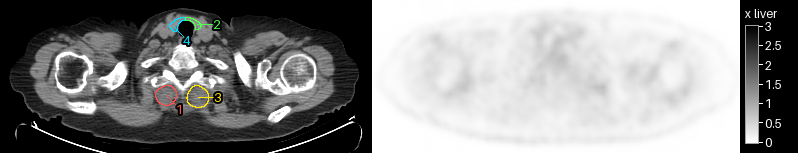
[18F]FDG PET/CT, transverse slice; CT on the left, PET in inverted gray scale on the right.
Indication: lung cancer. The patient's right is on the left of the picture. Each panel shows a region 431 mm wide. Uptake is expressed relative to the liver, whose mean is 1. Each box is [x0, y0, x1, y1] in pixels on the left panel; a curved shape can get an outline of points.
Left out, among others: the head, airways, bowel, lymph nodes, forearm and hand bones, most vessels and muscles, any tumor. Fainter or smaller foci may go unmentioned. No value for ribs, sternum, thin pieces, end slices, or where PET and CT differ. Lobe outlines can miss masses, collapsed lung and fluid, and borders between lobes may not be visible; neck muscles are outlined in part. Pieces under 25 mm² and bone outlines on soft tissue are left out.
The slice passes through the thoracic inlet.
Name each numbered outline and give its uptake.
1: right deep back muscles, mean uptake 0.3 times the liver's
2: left thyroid lobe
3: left deep back muscles, mean uptake 0.3 times the liver's
4: right thyroid lobe
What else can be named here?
Left clavicle: [236, 56, 254, 85]
Right clavicle: [92, 64, 124, 90]; mean uptake 0.4 times the liver's
Left humerus: [280, 53, 316, 93]; mean uptake 0.2 times the liver's
Right humerus: [55, 51, 91, 92]; mean uptake 0.3 times the liver's
Left scapula: [255, 61, 289, 94] and [269, 106, 291, 120]; mean uptake 0.4 times the liver's
Right scapula: [70, 101, 94, 112]
Vertebrae (parts of three levels): [178, 45, 186, 47] and [169, 48, 197, 69] and [152, 71, 175, 86] and [191, 72, 213, 88]; mean uptake 0.7 times the liver's
Right ribs: [142, 58, 157, 67] and [142, 74, 156, 82]
Left ribs: [208, 59, 226, 69] and [212, 76, 223, 82]